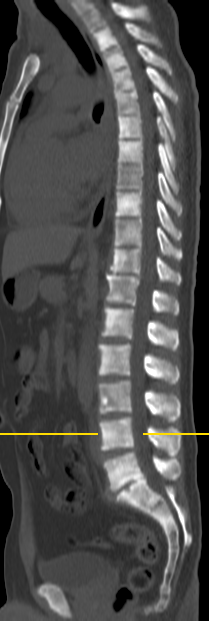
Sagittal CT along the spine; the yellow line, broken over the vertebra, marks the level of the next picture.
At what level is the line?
The line runs through the body of L4.
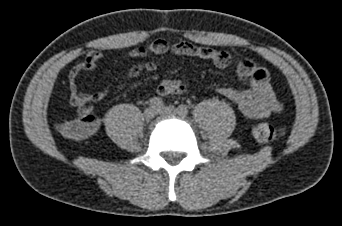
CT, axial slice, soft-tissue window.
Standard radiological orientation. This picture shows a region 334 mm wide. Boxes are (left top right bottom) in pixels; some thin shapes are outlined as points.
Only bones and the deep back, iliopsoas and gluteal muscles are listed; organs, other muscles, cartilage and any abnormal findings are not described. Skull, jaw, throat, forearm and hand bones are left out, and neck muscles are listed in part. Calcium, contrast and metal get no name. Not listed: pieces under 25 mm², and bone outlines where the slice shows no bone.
The L4 vertebra is at outline 171,119 190,127 198,154 206,159 192,169 176,173 173,200 170,198 170,173 166,169 161,166 153,169 143,161 131,163 147,152 151,133 157,124. Left paraspinal muscles: (178 164 245 207). The right paraspinal muscles are at (103 167 166 206). Left psoas muscle: (193 101 232 152). Right psoas muscle at (106 105 145 149).